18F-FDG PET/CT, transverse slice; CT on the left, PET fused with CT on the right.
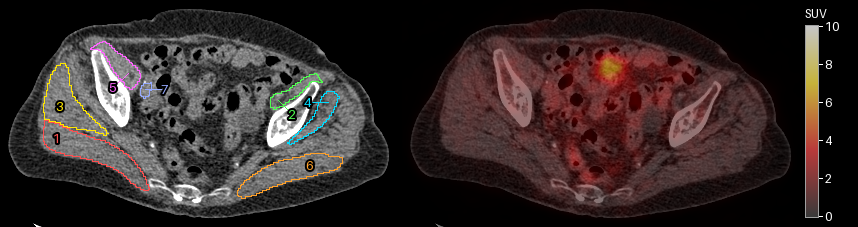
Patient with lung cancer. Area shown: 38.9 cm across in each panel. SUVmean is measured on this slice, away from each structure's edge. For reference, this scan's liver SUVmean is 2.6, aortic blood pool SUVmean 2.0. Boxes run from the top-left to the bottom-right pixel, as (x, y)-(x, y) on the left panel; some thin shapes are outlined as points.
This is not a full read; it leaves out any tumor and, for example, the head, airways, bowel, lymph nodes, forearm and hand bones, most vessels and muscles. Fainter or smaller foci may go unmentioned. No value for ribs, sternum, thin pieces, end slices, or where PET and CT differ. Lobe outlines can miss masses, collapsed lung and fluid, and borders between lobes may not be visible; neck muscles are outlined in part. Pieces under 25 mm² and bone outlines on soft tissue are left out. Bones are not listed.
Pelvic level.
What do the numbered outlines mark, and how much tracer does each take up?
1: right gluteus maximus, SUVmean about 0.7
2: left iliopsoas, SUVmean about 0.9
3: right gluteus medius, SUVmean about 0.9
4: left gluteus minimus, SUVmean about 0.7
5: right iliopsoas, SUVmean about 1.2
6: left gluteus maximus, SUVmean about 0.6
7: right external iliac vein
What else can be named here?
Left external iliac artery: (263, 90)-(269, 96)
Right external iliac artery: (144, 73)-(151, 82)
Left external iliac vein: (257, 94)-(266, 110)
Left gluteus medius: (284, 99)-(360, 156); SUVmean about 0.7
Right gluteus minimus: outline (75, 56) (85, 60) (92, 92) (108, 114) (109, 121) (92, 112) (76, 92) (72, 69); SUVmean about 1.0
There is increased uptake at (196, 57)-(220, 80) (peak SUV 6.3 in this picture).